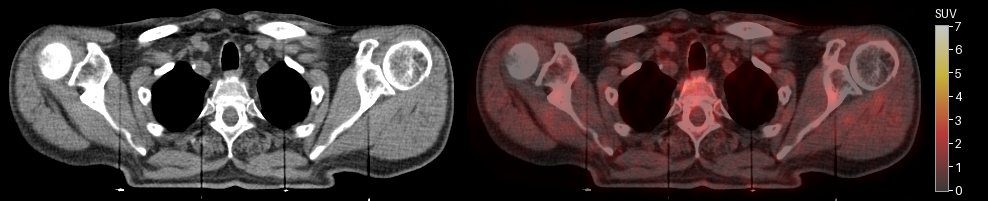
PET/CT with FDG, axial view; CT on the left, PET fused with CT on the right.
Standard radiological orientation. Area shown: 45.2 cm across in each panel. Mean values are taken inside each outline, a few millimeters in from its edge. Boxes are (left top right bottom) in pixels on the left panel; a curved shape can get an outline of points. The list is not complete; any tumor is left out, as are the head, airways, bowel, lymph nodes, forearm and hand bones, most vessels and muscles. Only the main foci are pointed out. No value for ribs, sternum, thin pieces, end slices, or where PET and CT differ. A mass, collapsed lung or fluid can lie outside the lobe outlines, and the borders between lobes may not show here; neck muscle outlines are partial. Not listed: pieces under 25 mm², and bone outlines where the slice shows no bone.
Lower neck and top of the chest.
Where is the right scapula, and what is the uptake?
Outline 90,42 106,56 112,71 103,85 107,111 116,125 122,124 121,127 130,134 132,143 145,149 143,155 131,145 123,131 114,128 80,99 80,87 68,85 75,65 87,56; SUVmean 1.0.
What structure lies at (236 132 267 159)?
Left deep back muscles, SUVmean 0.6.
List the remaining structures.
Right deep back muscles: (193 129 224 159); SUVmean 0.7
Right upper lobe: (153 63 207 130); SUVmean 0.3
Left clavicle: (259 22 305 37); SUVmean 0.6
Vertebrae (parts of two levels): (211 77 249 102) and outline 221,103 227,105 221,112 221,121 225,125 233,126 238,122 238,109 233,103 243,105 247,119 255,125 245,128 232,140 230,156 227,140 210,124 216,115 216,106; SUVmean 2.1
Left scapula: outline 369,39 377,42 371,60 380,65 394,93 381,96 312,158 315,148 326,144 333,130 358,109 359,95 353,72 360,45; SUVmean 0.9
Right humerus: (39 41 73 81); SUVmean 0.3
Right clavicle: (139 25 178 41)
Right ribs: (154 63 173 76) and (139 88 150 104) and (200 100 213 115) and (148 123 163 135)
Left humerus: (382 39 431 90); SUVmean 0.5
Left upper lobe: (258 63 309 127); SUVmean 0.4
Left ribs: (285 57 303 73) and (311 88 323 104) and (248 100 263 118) and (294 125 312 136)